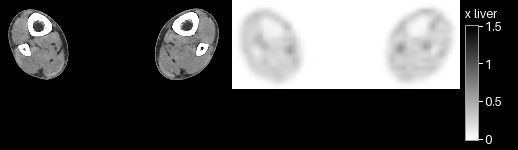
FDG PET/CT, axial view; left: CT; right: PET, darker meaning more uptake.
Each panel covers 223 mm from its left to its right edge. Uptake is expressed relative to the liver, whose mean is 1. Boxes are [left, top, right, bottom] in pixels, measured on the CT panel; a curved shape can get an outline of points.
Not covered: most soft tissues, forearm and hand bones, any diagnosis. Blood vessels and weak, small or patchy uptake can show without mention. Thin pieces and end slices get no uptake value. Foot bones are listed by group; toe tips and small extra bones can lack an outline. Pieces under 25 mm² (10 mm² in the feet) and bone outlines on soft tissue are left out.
The slice passes through the lower legs.
Left fibula at [197, 42, 208, 55]. Right fibula at [19, 44, 30, 57]. The left tibia is at [172, 12, 199, 37], about 0.1 x liver. Right tibia, [28, 12, 52, 37], about 0.1 x liver.